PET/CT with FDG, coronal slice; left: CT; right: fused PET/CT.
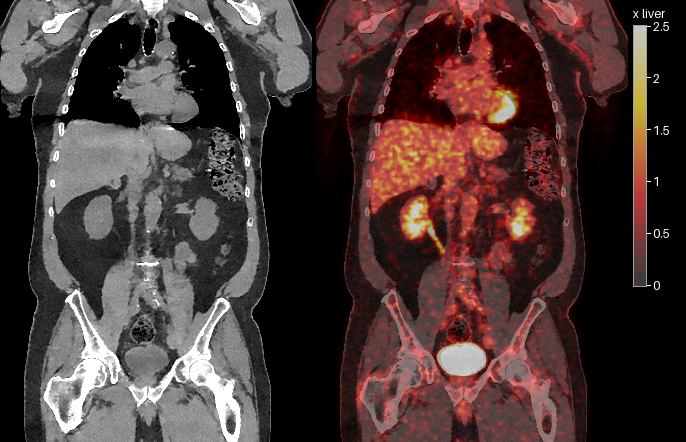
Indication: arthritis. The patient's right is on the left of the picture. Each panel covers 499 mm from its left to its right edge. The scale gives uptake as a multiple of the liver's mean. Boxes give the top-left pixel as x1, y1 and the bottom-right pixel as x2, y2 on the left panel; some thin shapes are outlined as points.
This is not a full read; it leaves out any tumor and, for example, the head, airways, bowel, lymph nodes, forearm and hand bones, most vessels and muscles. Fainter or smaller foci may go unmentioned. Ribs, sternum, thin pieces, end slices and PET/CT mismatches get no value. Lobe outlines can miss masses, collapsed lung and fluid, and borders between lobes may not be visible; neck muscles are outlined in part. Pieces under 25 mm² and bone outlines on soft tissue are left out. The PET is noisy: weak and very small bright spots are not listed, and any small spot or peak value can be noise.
The plane lies in the middle of the trunk.
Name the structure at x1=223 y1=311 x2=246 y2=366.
Left gluteus medius, mean uptake 0.2 times the liver's.
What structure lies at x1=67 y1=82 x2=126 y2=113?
Right middle lobe, mean uptake 0.2 times the liver's.
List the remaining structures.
Left iliac artery: x1=154 y1=292 x2=168 y2=311
Right femur: x1=43 y1=358 x2=106 y2=431; mean uptake 0.3 times the liver's
Left gluteus minimus: x1=211 y1=322 x2=228 y2=369; mean uptake 0.3 times the liver's
Right iliac vein: outline 136,287 139,288 140,292 138,301 135,303 135,312 129,318 128,324 124,327 124,317 127,314 129,303; mean uptake 0.5 times the liver's
Inferior vena cava: x1=126 y1=155 x2=141 y2=221 and x1=132 y1=129 x2=140 y2=138; mean uptake 0.9 times the liver's
Pulmonary artery: x1=129 y1=61 x2=172 y2=81; mean uptake 0.9 times the liver's
Liver: x1=54 y1=119 x2=148 y2=211; here 1.1 times the whole liver's mean
Portal and splenic vein: x1=165 y1=170 x2=169 y2=175
Vertebrae (parts of three levels): x1=142 y1=0 x2=167 y2=8 and x1=147 y1=9 x2=158 y2=15 and x1=140 y1=262 x2=157 y2=264
Right ilium and acetabulum: outline 75,288 79,292 81,305 90,325 107,349 117,357 118,366 122,372 121,379 112,382 106,367 96,361 83,360 81,351 85,346 85,338 82,327 73,308 65,300 65,297; mean uptake 0.4 times the liver's
Right lower lobe: x1=65 y1=105 x2=139 y2=124; mean uptake 0.4 times the liver's
Left atrium: x1=133 y1=82 x2=175 y2=114; mean uptake 0.9 times the liver's
Right gluteus minimus: outline 74,316 78,318 81,326 81,350 71,366 62,374 57,375 68,360 73,344 75,336 73,329; mean uptake 0.2 times the liver's
Pancreas: x1=172 y1=165 x2=193 y2=180; mean uptake 0.7 times the liver's
Left iliopsoas: x1=167 y1=267 x2=213 y2=352; mean uptake 0.2 times the liver's
Left lower lobe: outline 208,114 237,116 239,139 237,135 217,124 172,125 181,124 198,115; mean uptake 0.2 times the liver's
Right ribs: x1=108 y1=14 x2=121 y2=21 and x1=90 y1=30 x2=100 y2=35 and x1=79 y1=49 x2=85 y2=55 and x1=72 y1=69 x2=76 y2=76 and x1=68 y1=85 x2=73 y2=95 and x1=63 y1=104 x2=67 y2=113 and x1=59 y1=122 x2=62 y2=135 and x1=53 y1=151 x2=58 y2=160 and x1=51 y1=180 x2=53 y2=186 and x1=49 y1=207 x2=52 y2=215
Right kidney: x1=83 y1=194 x2=112 y2=237; mean uptake 1.9 times the liver's
Aorta: x1=145 y1=189 x2=160 y2=229 and x1=155 y1=40 x2=174 y2=55; mean uptake 0.8 times the liver's
Left upper lobe: x1=168 y1=16 x2=237 y2=115; mean uptake 0.3 times the liver's
Left iliac vein: x1=141 y1=288 x2=156 y2=309 and x1=167 y1=327 x2=175 y2=349; mean uptake 1.0 times the liver's
Urinary bladder: x1=126 y1=346 x2=167 y2=375; peak above 2.5 times the liver's mean, the top of the scale
Left femur: x1=190 y1=360 x2=239 y2=441; mean uptake 0.3 times the liver's
Left scapula: x1=227 y1=0 x2=261 y2=23; mean uptake 0.6 times the liver's
Stomach: x1=156 y1=129 x2=191 y2=159; mean uptake 1.2 times the liver's
Left ilium, acetabulum and pubic bone: outline 218,297 223,297 228,301 228,309 214,323 210,333 209,341 207,342 209,359 194,361 188,371 187,379 179,381 173,376 157,400 155,402 149,400 147,397 149,387 159,385 168,375 175,360 191,349 198,333 210,317; mean uptake 0.5 times the liver's
Left ventricle: x1=172 y1=99 x2=187 y2=114
Right upper lobe: x1=76 y1=17 x2=139 y2=84; mean uptake 0.2 times the liver's
Left adrenal gland: x1=171 y1=190 x2=176 y2=194
Right iliopsoas: x1=82 y1=262 x2=130 y2=347; mean uptake 0.2 times the liver's
Left ribs: x1=185 y1=11 x2=196 y2=19 and x1=204 y1=24 x2=213 y2=31 and x1=219 y1=44 x2=225 y2=50 and x1=226 y1=62 x2=231 y2=70 and x1=230 y1=81 x2=234 y2=91 and x1=236 y1=101 x2=240 y2=111 and x1=239 y1=124 x2=243 y2=139 and x1=244 y1=157 x2=248 y2=166 and x1=246 y1=187 x2=248 y2=196 and x1=247 y1=217 x2=252 y2=225
Left kidney: x1=189 y1=196 x2=219 y2=239; mean uptake 1.6 times the liver's
Myocardium: x1=171 y1=92 x2=198 y2=123; above 2.5 times the liver's mean, the top of the scale
Right gluteus medius: x1=46 y1=305 x2=72 y2=377; mean uptake 0.3 times the liver's
Right pubic bone: x1=128 y1=383 x2=145 y2=405; mean uptake 0.5 times the liver's
Right scapula: x1=42 y1=9 x2=76 y2=31; mean uptake 0.6 times the liver's
Increased uptake in or close to the left kidney lies at x1=196 y1=222 x2=206 y2=235, x1=200 y1=217 x2=206 y2=220 and x1=208 y1=227 x2=211 y2=229; highest among them: peak above 2.5 times the liver's mean, the top of the scale. Increased uptake in or close to the right kidney lies at x1=89 y1=204 x2=109 y2=236; peak above 2.5 times the liver's mean, the top of the scale.
There is increased uptake at x1=112 y1=223 x2=120 y2=239 (peak above 2.5 times the liver's mean, the top of the scale).